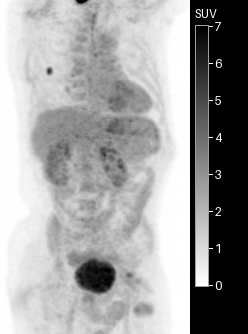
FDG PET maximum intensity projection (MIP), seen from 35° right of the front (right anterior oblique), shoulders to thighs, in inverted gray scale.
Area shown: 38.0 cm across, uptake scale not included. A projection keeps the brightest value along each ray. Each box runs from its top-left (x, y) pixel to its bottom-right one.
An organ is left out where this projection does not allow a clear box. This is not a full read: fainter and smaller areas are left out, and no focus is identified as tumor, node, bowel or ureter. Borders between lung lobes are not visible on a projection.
| Structure | Location | Uptake |
|---|---|---|
| heart | (81, 67) to (154, 117) | peak SUV 4.4 in this picture |
| right kidney | (41, 140) to (78, 192) | peak SUV 4.5 in this picture |
| left kidney | (93, 143) to (131, 193) | peak SUV 5.4 in this picture |
| urinary bladder | (73, 257) to (118, 295) | peak above SUV 7, the top of the scale |
There is a focus of increased uptake in the lower neck, right of the midline (peak above SUV 7, the top of the scale), at (74, 0) to (89, 4). A focus of increased uptake lies in the right lung field, in or next to the right lower lobe, at (46, 67) to (53, 74); peak SUV 5.8 in this picture.